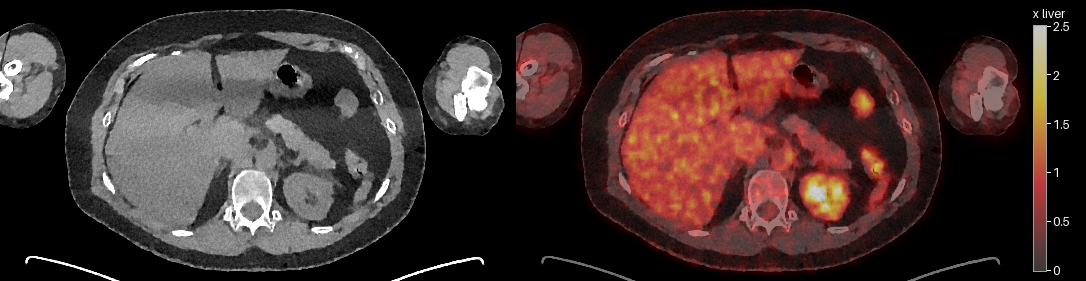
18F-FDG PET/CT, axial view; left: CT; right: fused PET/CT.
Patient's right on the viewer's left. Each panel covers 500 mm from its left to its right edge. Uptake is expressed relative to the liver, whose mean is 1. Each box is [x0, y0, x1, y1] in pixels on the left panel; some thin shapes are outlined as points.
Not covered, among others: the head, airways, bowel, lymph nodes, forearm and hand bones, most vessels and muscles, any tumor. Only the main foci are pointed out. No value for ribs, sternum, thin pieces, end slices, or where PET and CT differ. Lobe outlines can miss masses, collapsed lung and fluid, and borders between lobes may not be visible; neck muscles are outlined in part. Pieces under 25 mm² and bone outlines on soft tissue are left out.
Abdomen.
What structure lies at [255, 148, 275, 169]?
Aorta, mean uptake 0.8 times the liver's.
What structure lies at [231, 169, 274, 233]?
Vertebra, mean uptake 0.7 times the liver's.
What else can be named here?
Right ribs: [103, 112, 110, 125] and [103, 172, 114, 193] and [225, 207, 231, 219] and [172, 230, 191, 236]
Right adrenal gland: [216, 159, 226, 175]
Spleen: [358, 182, 369, 199]
Left humerus: [451, 65, 492, 121]; mean uptake 0.3 times the liver's
Pancreas: outline 275,113 314,137 334,160 334,167 319,169 301,158 300,151 288,147 284,137 267,123; mean uptake 0.7 times the liver's
Left ribs: [374, 91, 382, 104] and [386, 118, 394, 133] and [375, 178, 388, 201] and [272, 210, 280, 219] and [312, 226, 331, 233]
Right deep back muscles: [191, 225, 247, 251]; mean uptake 0.2 times the liver's
Left deep back muscles: [257, 223, 317, 253]; mean uptake 0.2 times the liver's
Left kidney: [284, 171, 335, 219]; mean uptake 1.7 times the liver's
Portal and splenic vein: [216, 117, 235, 129] and [294, 152, 301, 157]
Inferior vena cava: [221, 142, 248, 158]; mean uptake 1.1 times the liver's
Stomach: [272, 61, 309, 95]; mean uptake 0.3 times the liver's
Liver: [106, 48, 284, 224]; here 1.0 times the whole liver's mean
Increased uptake in or close to the left kidney lies at [291, 183, 313, 209] and [318, 187, 324, 197]; highest among them: peak over 2.5 x liver, where the scale ends.